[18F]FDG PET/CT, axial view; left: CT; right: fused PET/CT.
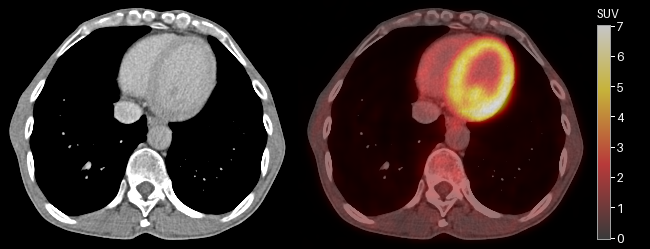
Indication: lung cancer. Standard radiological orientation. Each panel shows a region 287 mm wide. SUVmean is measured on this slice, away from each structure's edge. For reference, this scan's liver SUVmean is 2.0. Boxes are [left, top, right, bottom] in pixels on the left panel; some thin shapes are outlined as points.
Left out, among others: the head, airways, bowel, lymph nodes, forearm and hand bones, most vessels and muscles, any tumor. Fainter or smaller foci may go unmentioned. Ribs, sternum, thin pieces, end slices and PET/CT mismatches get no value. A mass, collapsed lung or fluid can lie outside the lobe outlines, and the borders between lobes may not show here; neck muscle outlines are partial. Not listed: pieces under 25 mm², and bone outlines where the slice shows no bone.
Thoracic level.
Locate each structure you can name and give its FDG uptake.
Structures:
- Left lower lobe: [167, 71, 266, 213]; SUVmean 0.4, well below the liver
- Right lower lobe: [30, 49, 146, 214]; SUVmean 0.4, well below the liver
- Right middle lobe: [70, 26, 149, 73]; SUVmean 0.2, well below the liver
- Left upper lobe: [210, 37, 243, 77]
- Myocardium: outline 187,37 203,38 212,46 218,60 218,77 214,91 203,107 194,113 178,116 159,110 153,102 152,91 165,55; SUVmean 5.3, well above the liver
- Left ventricle: [167, 43, 211, 104]; SUVmean 2.9, above the liver
- Right ventricle: [121, 34, 186, 93]; SUVmean 2.0, similar to the liver
- Aorta: [147, 125, 171, 148]; SUVmean 1.3, below the liver
- Inferior vena cava: [115, 102, 141, 124]; SUVmean 1.3, below the liver
- Left deep back muscles: [150, 208, 201, 231]; SUVmean 0.7
- Right deep back muscles: [98, 205, 140, 230]; SUVmean 0.8
- Vertebrae (parts of three levels): [127, 148, 168, 201] and [130, 197, 157, 216] and [141, 220, 148, 225]; SUVmean 1.9
- Right ribs: [61, 32, 83, 53] and [32, 80, 44, 99] and [25, 117, 32, 136] and [27, 152, 34, 179] and [107, 181, 126, 207] and [45, 203, 74, 222]
- Left ribs: [224, 41, 243, 62] and [252, 80, 266, 97] and [262, 114, 271, 133] and [261, 148, 268, 173] and outline 168,180 176,198 190,209 200,212 201,216 190,216 179,210 170,201 164,190 and [222, 194, 252, 221]